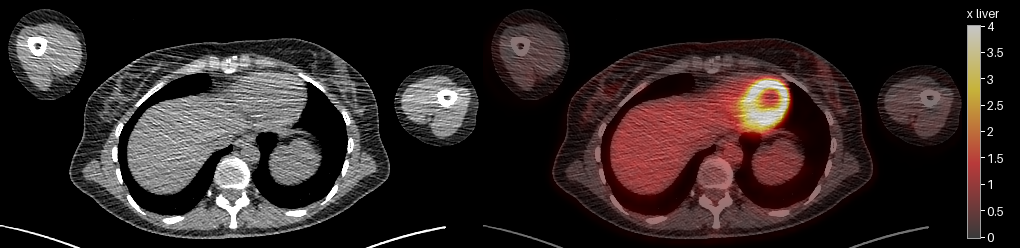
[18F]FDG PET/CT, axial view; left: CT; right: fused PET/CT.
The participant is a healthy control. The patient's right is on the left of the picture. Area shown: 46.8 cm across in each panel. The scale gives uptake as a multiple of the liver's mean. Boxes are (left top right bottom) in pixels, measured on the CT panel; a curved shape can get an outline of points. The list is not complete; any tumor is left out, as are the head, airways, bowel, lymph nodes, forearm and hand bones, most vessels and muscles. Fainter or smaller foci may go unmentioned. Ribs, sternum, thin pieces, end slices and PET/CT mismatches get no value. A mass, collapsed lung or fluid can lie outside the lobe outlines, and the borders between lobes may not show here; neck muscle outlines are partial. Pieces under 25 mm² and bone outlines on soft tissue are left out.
Level of the lung bases and upper abdomen.
On this slice:
- Liver: (130 99 233 189); here 1.0 times the whole liver's mean
- Left lower lobe: (252 119 347 209); mean uptake 0.3 times the liver's
- Right lower lobe: outline 134,115 141,117 130,135 127,158 133,175 150,190 172,191 182,187 212,151 231,147 230,152 216,162 207,189 184,213 160,215 143,209 123,181 117,157 119,139; mean uptake 0.4 times the liver's
- Right middle lobe: outline 196,73 211,76 207,91 171,98 148,107 142,114 134,114 146,99 169,82; mean uptake 0.2 times the liver's
- Left upper lobe: (302 82 342 123)
- Spleen: (277 144 311 177); mean uptake 0.8 times the liver's
- Myocardium: (262 76 306 128); peak over 4 x liver, where the scale ends
- Left ventricle: (276 82 301 112); mean uptake 2.0 times the liver's
- Right ventricle: (230 73 286 113); mean uptake 1.4 times the liver's
- Aorta: (242 145 261 163); mean uptake 0.9 times the liver's
- Inferior vena cava: (209 131 233 147); mean uptake 0.8 times the liver's
- Left deep back muscles: (238 206 283 225); mean uptake 0.3 times the liver's
- Right deep back muscles: (188 206 229 225); mean uptake 0.3 times the liver's
- Left humerus: (437 90 457 106); mean uptake 0.2 times the liver's
- Right humerus: (28 37 46 56); mean uptake 0.2 times the liver's
- Vertebrae (parts of two levels): (236 162 249 187) and (236 193 247 202) and (216 196 227 202) and (216 202 247 227)
- Right ribs: (138 83 161 105) and (116 123 123 135) and (113 146 117 161) and (116 169 121 182) and (127 196 144 213) and (164 217 183 222)
- Left ribs: (299 74 323 90) and (342 113 349 124) and (347 139 352 152) and (342 160 347 176) and (321 185 337 204) and (287 211 304 215)